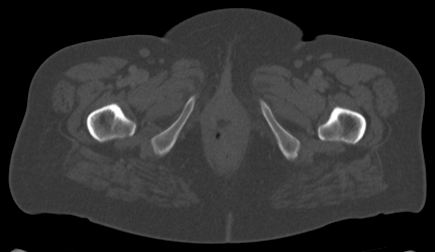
CT, axial slice, bone window.
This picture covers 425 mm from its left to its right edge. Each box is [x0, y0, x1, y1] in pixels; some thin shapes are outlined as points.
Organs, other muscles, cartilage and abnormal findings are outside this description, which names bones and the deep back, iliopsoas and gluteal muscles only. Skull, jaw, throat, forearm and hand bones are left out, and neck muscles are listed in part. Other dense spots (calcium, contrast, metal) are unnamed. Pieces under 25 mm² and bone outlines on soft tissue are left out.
The slice passes through the pelvis.
Left ischiopubic ramus and ischium: outline 261,100 271,109 277,122 300,141 297,157 292,160 282,154 262,114. The right ischiopubic ramus and ischium are at outline 192,95 194,105 171,148 166,154 155,154 150,140 178,117. The left femur is at [318, 106, 365, 143]. The right femur is at [86, 103, 135, 141]. Left gluteus maximus: [275, 159, 380, 206]. Right gluteus maximus: [72, 151, 194, 206].